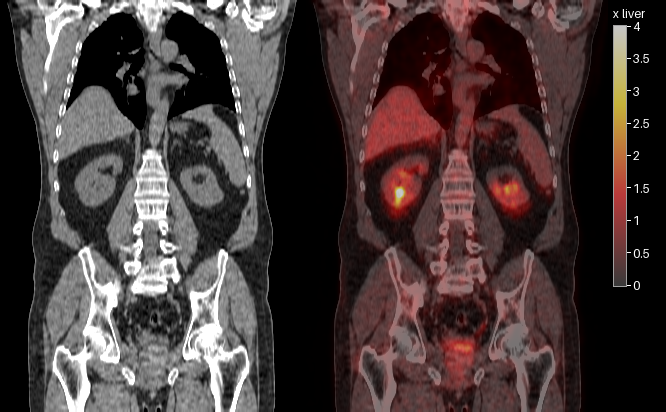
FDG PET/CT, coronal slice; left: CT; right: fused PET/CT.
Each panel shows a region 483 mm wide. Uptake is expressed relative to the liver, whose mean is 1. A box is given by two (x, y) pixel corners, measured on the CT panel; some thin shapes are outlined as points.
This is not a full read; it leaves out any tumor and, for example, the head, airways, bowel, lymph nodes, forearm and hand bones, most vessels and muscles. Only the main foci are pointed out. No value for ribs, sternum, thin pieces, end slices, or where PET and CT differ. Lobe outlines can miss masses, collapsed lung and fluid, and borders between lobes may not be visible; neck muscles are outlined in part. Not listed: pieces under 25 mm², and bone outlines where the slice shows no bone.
The plane lies in the middle of the trunk.
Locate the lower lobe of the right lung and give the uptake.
Outline (77, 72) (115, 72) (117, 80) (126, 84) (126, 90) (130, 97) (137, 97) (141, 93) (140, 84) (137, 83) (137, 81) (140, 81) (145, 100) (142, 127) (137, 127) (135, 122) (129, 118) (129, 115) (124, 114) (118, 108) (113, 94) (110, 93) (107, 86) (102, 86) (101, 83) (89, 83) (88, 86) (81, 86) (77, 96) (74, 96) (69, 105) (67, 105); about 0.4 x liver.
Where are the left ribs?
At (166, 3)-(192, 15) and (205, 22)-(213, 30) and (221, 41)-(226, 49) and (226, 56)-(232, 65) and (230, 72)-(234, 80) and (233, 87)-(239, 96) and (235, 103)-(240, 111) and (240, 125)-(243, 133) and (244, 147)-(248, 155) and (247, 175)-(250, 186).
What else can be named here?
Spleen: outline (197, 106) (212, 106) (212, 111) (216, 118) (221, 119) (223, 124) (227, 125) (231, 133) (234, 134) (243, 156) (245, 169) (243, 186) (235, 186) (232, 183) (230, 172) (224, 168) (224, 162) (214, 152) (214, 147) (211, 146) (211, 128) (204, 124) (203, 121) (197, 121) (196, 118) (183, 118) (184, 112) (188, 112) (189, 109) (196, 109); about 0.6 x liver
Right kidney: (75, 153)-(122, 205); about 1.2 x liver
Right gluteus medius: (48, 256)-(80, 349); about 0.3 x liver
Right ischiopubic ramus and ischium: (122, 368)-(134, 383)
Left iliopsoas muscle: (194, 262)-(216, 292); about 0.2 x liver
Left gluteus minimus: (218, 290)-(236, 345); about 0.3 x liver
Upper lobe of the left lung: (167, 12)-(224, 65); about 0.2 x liver
Left atrium: (150, 78)-(161, 93)
Left iliac bone and acetabulum: outline (220, 250) (223, 250) (227, 256) (226, 271) (218, 293) (217, 317) (221, 333) (219, 336) (211, 336) (210, 333) (207, 333) (206, 336) (195, 339) (191, 345) (198, 353) (197, 358) (184, 358) (184, 343) (192, 320) (190, 293) (191, 290) (194, 290) (195, 293) (204, 293) (205, 290) (209, 290) (213, 286) (219, 274) (218, 259); about 0.3 x liver
Upper lobe of the right lung: (78, 12)-(142, 71); about 0.2 x liver
Right femur: (53, 331)-(105, 411); about 0.2 x liver
Right humerus: (37, 0)-(60, 15); about 0.3 x liver
Left clavicle: (208, 0)-(221, 8)
Stomach with its contents: (170, 122)-(188, 133)
Left humerus: (244, 0)-(277, 21); about 0.1 x liver
Right gluteus minimus: outline (83, 290) (87, 290) (89, 297) (89, 311) (84, 327) (77, 339) (74, 339) (69, 345) (62, 345) (63, 340) (67, 339) (68, 334) (73, 330) (78, 320); about 0.4 x liver
Left scapula: outline (228, 3) (235, 3) (238, 9) (245, 9) (248, 15) (255, 19) (256, 22) (262, 22) (260, 30) (254, 30) (252, 33) (251, 30) (248, 30) (240, 15) (230, 18) (226, 11); about 0.3 x liver
Liver: (59, 87)-(133, 158); here 1.1 times the whole liver's mean
Right iliac bone and acetabulum: (79, 247)-(119, 361); about 0.4 x liver
Left ischiopubic ramus and ischium: (168, 368)-(177, 383)
Right ribs: (110, 3)-(136, 11) and (88, 22)-(96, 30) and (76, 44)-(80, 52) and (72, 59)-(77, 68) and (67, 75)-(72, 83) and (64, 91)-(69, 99) and (59, 106)-(64, 114) and (56, 125)-(60, 136) and (53, 150)-(57, 161) and (54, 181)-(57, 189)
Left psoas muscle: (169, 184)-(195, 252); about 0.2 x liver
Right iliopsoas muscle: (95, 256)-(109, 280)
Vertebrae (parts of 8 levels): (140, 0)-(162, 15) and (144, 16)-(158, 27) and (139, 156)-(164, 174) and (135, 178)-(168, 196) and (135, 200)-(167, 217) and (133, 222)-(142, 233) and (158, 222)-(167, 233) and (121, 237)-(142, 252) and (160, 240)-(177, 252) and (125, 259)-(177, 280); about 0.5 x liver
Middle lobe of the right lung: (101, 69)-(115, 71)
Right adrenal: (124, 134)-(129, 143)
Left femur: (195, 331)-(248, 411); about 0.1 x liver
Pulmonary artery: (180, 59)-(191, 68)
Right clavicle: (79, 0)-(99, 8)
Left adrenal: (172, 137)-(177, 149)
Right psoas muscle: (110, 181)-(133, 246); about 0.3 x liver
Left kidney: (180, 165)-(223, 208); about 1.1 x liver
Right scapula: outline (61, 3) (72, 3) (73, 6) (76, 6) (77, 3) (82, 3) (83, 11) (81, 18) (78, 18) (77, 21) (68, 21) (57, 34) (57, 40) (46, 71) (45, 66) (50, 47) (47, 40) (45, 16) (50, 16) (51, 12) (56, 12) and (45, 81)-(46, 90); about 0.4 x liver
Aorta: (148, 100)-(167, 149) and (161, 41)-(177, 61); about 0.7 x liver
Sacrum: (132, 281)-(166, 292) and (114, 284)-(118, 296) and (173, 275)-(178, 280); about 0.5 x liver
Lower lobe of the left lung: (167, 62)-(234, 118); about 0.3 x liver
Left gluteus medius: (227, 259)-(255, 342); about 0.3 x liver
On PET there is increased uptake at (199, 187)-(203, 193) and (207, 184)-(209, 186), in or next to the left kidney (highest among them: up to 2.6 x liver). On PET there is increased uptake at (88, 187)-(98, 205), in or next to the right kidney (peak above the display maximum of 4 x liver).